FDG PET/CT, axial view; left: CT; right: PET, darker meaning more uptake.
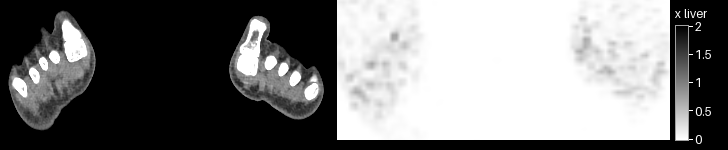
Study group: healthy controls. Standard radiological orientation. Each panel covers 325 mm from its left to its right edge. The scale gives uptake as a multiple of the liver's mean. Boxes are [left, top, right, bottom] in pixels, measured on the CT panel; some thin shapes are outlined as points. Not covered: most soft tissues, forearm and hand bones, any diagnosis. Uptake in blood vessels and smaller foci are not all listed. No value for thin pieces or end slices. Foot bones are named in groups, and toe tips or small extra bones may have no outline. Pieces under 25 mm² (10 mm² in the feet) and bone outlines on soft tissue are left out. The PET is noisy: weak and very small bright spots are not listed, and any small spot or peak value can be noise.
Ankle or foot level.
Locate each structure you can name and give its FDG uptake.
Left metatarsal bones [238, 52, 258, 74] and [305, 82, 317, 99] and [264, 56, 276, 69] and [289, 72, 299, 85] and [278, 63, 287, 76]: mean uptake 0.2 times the liver's. Right metatarsal bones, [65, 36, 86, 61] and [14, 78, 26, 96] and [30, 68, 39, 83] and [50, 51, 59, 63] and [39, 58, 47, 69], mean uptake 0.2 times the liver's. Left toe bones, [241, 20, 264, 53], mean uptake 0.3 times the liver's. The right toe bones are at [62, 20, 79, 37].